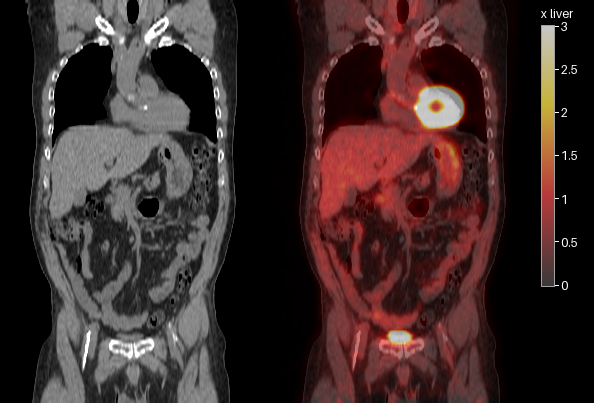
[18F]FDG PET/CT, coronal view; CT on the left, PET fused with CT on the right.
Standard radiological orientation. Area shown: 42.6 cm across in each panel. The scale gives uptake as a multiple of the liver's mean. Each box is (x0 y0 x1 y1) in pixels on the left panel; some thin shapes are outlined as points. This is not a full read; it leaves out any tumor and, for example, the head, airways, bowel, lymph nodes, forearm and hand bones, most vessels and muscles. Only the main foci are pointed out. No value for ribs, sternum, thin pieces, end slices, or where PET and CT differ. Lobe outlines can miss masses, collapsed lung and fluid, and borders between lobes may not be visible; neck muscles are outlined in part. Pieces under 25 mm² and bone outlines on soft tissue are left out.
The plane lies in the front part of the trunk.
Urinary bladder, (119 334 141 343), peak over 3 x liver, where the scale ends. Gallbladder, (73 187 85 205), mean uptake 0.5 times the liver's. Liver (49 125 169 218): here 1.0 times the whole liver's mean. Right lower lobe: (70 119 94 124) and (53 128 61 140) and (63 125 66 127). Right middle lobe (55 87 105 127): mean uptake 0.2 times the liver's. Left upper lobe (152 47 215 140): mean uptake 0.2 times the liver's. The right upper lobe is at (56 44 111 90), mean uptake 0.2 times the liver's. Pancreas, (111 187 129 221) and (146 172 159 190), mean uptake 0.8 times the liver's. Stomach (158 141 192 196): mean uptake 1.0 times the liver's. Left thyroid lobe: (136 0 146 24). Right thyroid lobe: (118 0 127 24). Myocardium, (146 94 190 130), over 3 x liver, where the scale ends. Right atrium (108 94 133 124): mean uptake 0.7 times the liver's. Left ventricle, (155 100 184 127), over 3 x liver, where the scale ends. Right ventricle, (133 109 159 130), mean uptake 0.6 times the liver's. The aorta is at (117 47 142 102), mean uptake 0.6 times the liver's. The left external iliac or femoral artery is at (169 325 179 343). The right external iliac or femoral artery is at (81 325 95 355). Left femoral vein at (166 331 173 349). Right femoral vein at (89 331 96 352). Portal and splenic vein at (106 159 112 165) and (117 187 125 190) and (143 181 147 183). The main pulmonary artery is at (138 75 157 99), mean uptake 0.9 times the liver's. Left iliopsoas (179 297 202 346): mean uptake 0.4 times the liver's. Right iliopsoas: (64 312 82 340). Left pubic bone, (134 341 153 358), mean uptake 0.7 times the liver's. Right pubic bone, (109 341 132 358), mean uptake 0.8 times the liver's. The left clavicle is at (145 19 168 43). Right clavicle at (96 16 113 33) and (119 37 122 43). Right ribs at (95 37 107 43) and (75 47 82 52) and (61 59 66 65) and (52 72 58 80) and (49 91 53 99) and (49 106 54 118) and (48 125 52 136) and (45 147 49 158). Left ribs: (162 37 170 40) and (185 44 190 52) and (202 59 208 65) and (210 69 216 77) and (214 87 218 99) and (215 109 220 118) and (217 128 222 140) and (218 150 222 161).